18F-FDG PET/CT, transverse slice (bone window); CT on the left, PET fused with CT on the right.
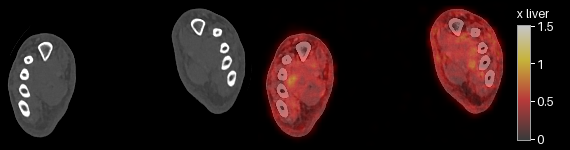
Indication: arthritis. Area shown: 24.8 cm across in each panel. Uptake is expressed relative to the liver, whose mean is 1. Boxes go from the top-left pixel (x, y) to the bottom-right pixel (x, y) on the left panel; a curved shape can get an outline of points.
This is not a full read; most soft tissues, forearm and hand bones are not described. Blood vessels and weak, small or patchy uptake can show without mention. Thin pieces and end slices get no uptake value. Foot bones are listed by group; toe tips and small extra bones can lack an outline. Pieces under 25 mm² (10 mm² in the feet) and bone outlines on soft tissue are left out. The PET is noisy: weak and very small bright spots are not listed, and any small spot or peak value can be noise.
The slice passes through the ankles or feet.
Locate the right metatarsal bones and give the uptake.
At (18, 55) to (32, 118) and (38, 41) to (52, 61); mean uptake 0.3 times the liver's.
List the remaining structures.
Left metatarsal bones: (219, 41) to (237, 87) and (190, 18) to (205, 35) and (212, 27) to (221, 37); mean uptake 0.2 times the liver's